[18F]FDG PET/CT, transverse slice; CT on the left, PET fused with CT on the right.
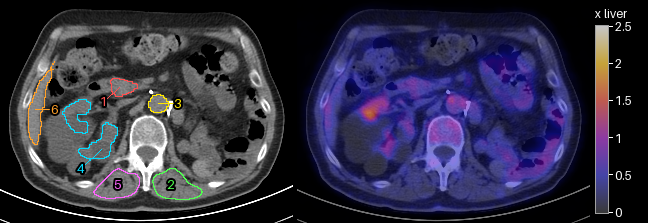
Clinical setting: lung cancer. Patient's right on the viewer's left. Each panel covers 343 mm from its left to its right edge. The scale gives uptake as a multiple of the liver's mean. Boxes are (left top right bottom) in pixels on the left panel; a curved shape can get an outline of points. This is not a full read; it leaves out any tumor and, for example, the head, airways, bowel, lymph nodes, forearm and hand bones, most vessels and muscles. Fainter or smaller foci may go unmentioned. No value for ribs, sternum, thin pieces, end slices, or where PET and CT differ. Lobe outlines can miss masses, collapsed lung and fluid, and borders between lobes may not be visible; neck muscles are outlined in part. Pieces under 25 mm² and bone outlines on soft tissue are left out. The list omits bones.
The slice passes through the abdomen.
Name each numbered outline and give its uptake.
1: pancreas, mean uptake 0.7 times the liver's
2: left deep back muscles, mean uptake 0.3 times the liver's
3: aorta, mean uptake 0.8 times the liver's
4: right kidney, mean uptake 0.7 times the liver's
5: right deep back muscles, mean uptake 0.3 times the liver's
6: liver
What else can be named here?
Inferior vena cava: (120 99 129 105)
Right psoas: (120 139 125 151)